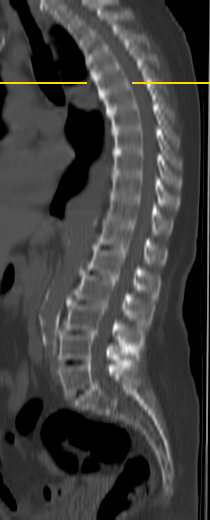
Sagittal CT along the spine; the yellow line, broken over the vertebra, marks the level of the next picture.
The line runs through the body of T5.
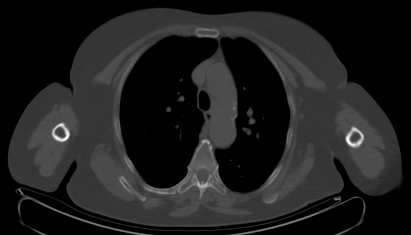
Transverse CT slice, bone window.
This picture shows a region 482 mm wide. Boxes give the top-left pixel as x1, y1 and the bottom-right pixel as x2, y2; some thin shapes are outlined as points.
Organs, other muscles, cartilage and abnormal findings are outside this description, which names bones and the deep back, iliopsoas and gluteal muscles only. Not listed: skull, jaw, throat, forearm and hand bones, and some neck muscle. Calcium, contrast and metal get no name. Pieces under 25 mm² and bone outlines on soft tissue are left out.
T5 vertebra at x1=190 y1=139 x2=215 y2=170 and x1=198 y1=186 x2=204 y2=196. The part of T6 is at outline 194,174 200,183 204,183 211,175 225,193 221,194 211,186 204,187 195,184 183,192 178,192 191,180. Sternum: x1=195 y1=28 x2=218 y2=37. Left humerus at x1=345 y1=126 x2=363 y2=147. Right humerus at x1=52 y1=122 x2=69 y2=141. Left scapula at x1=265 y1=193 x2=277 y2=202. The right scapula is at x1=118 y1=175 x2=145 y2=200. Left deep back muscles: x1=204 y1=189 x2=227 y2=204. The right deep back muscles are at x1=177 y1=188 x2=198 y2=202. The right ribs are at x1=118 y1=63 x2=132 y2=92 and x1=115 y1=120 x2=121 y2=141 and x1=125 y1=157 x2=134 y2=173 and outline 189,167 192,172 190,179 172,194 150,191 144,187 147,185 153,188 165,189 176,186 186,177. Left ribs: x1=270 y1=58 x2=285 y2=82 and x1=288 y1=98 x2=294 y2=114 and x1=286 y1=130 x2=291 y2=148 and x1=261 y1=166 x2=281 y2=190 and x1=214 y1=170 x2=220 y2=182.